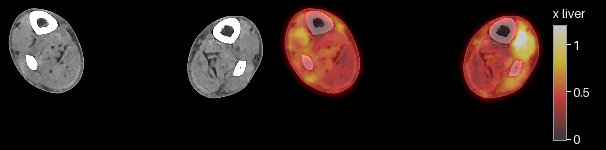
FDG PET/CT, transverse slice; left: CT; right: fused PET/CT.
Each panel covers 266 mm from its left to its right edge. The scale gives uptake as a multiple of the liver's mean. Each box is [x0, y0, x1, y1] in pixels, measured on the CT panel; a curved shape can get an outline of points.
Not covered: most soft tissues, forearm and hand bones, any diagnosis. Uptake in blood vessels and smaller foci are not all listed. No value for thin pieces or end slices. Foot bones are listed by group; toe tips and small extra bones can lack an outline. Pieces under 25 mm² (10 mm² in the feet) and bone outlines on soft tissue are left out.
The slice passes through the lower legs.
On this slice:
- Left fibula: [234, 60, 246, 76]
- Right fibula: [26, 55, 37, 70]
- Left tibia: [213, 17, 240, 44]; mean uptake 0.1 times the liver's
- Right tibia: [29, 11, 57, 34]; mean uptake 0.1 times the liver's
There is a focus of increased uptake in the left lower leg, next to the left tibia (peak above 1.2 times the liver's mean, the top of the scale), at [237, 26, 257, 59]. Blood vessels and other physiologic uptake can look like this, as can disease.